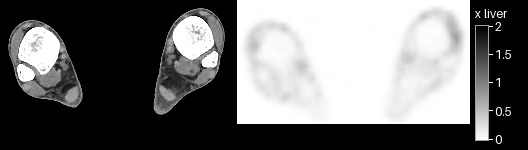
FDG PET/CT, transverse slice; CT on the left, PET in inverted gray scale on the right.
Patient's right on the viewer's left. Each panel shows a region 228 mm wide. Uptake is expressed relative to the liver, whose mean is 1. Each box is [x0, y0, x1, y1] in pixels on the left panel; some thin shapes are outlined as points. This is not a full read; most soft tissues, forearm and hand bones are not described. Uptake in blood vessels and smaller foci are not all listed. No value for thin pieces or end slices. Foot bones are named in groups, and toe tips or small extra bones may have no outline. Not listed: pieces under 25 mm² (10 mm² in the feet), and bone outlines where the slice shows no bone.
The slice passes through the lower legs.
| Structure | Location | Uptake |
|---|---|---|
| left fibula | [202, 51, 218, 67] | - |
| right fibula | [17, 63, 34, 81] | mean uptake 0.1 times the liver's |
| left tibia | [172, 16, 214, 61] | mean uptake 0.1 times the liver's |
| right tibia | [18, 26, 59, 74] | mean uptake 0.1 times the liver's |